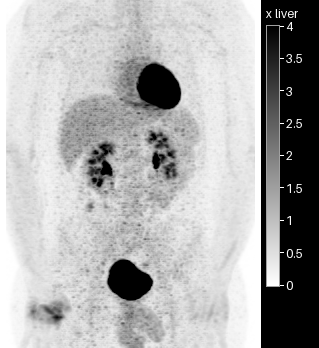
MIP of an FDG PET scan, seen from the front, from the shoulders to the upper thighs; darker means more uptake.
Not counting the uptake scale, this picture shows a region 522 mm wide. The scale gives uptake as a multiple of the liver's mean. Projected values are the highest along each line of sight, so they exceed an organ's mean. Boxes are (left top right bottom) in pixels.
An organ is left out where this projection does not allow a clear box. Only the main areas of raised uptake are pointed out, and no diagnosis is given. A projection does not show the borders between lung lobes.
[{"structure": "heart", "location": "(106 54 181 118)", "uptake": "peak above 4 times the liver's mean, the top of the scale"}, {"structure": "liver", "location": "(58 93 160 178)", "uptake": "projected value about 1.4 x the liver's mean"}, {"structure": "left kidney", "location": "(140 124 183 186)", "uptake": "peak above 4 times the liver's mean, the top of the scale"}, {"structure": "right kidney", "location": "(79 137 123 196)", "uptake": "peak above 4 times the liver's mean, the top of the scale"}, {"structure": "urinary bladder", "location": "(105 258 153 302)", "uptake": "peak above 4 times the liver's mean, the top of the scale"}]
A focus of increased uptake lies in or next to an arm or hand, at (42 305 63 323); peak uptake 3.8 times the liver's mean.